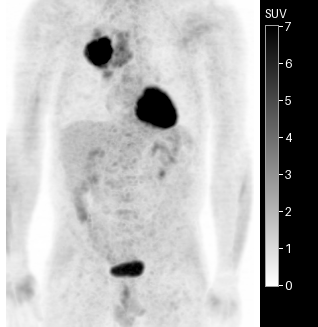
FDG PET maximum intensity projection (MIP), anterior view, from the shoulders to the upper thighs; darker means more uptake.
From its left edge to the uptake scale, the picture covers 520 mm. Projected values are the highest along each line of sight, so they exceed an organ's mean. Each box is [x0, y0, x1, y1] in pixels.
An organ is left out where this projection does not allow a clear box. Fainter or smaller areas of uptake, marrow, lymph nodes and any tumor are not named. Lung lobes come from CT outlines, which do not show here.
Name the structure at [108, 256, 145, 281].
Urinary bladder, peak above SUV 7, the top of the scale.
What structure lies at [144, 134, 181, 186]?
Left kidney, peak SUV 4.1 in this picture.
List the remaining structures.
Liver: [58, 119, 167, 197]; projected value about SUV 1.7
Heart: [105, 73, 179, 132]; peak above SUV 7, the top of the scale
Increased uptake in the chest, right of the midline covers [82, 28, 132, 78] (peak above SUV 7, the top of the scale). Focal uptake in the chest, right of the midline, at [106, 77, 110, 80]: peak above SUV 7, the top of the scale.